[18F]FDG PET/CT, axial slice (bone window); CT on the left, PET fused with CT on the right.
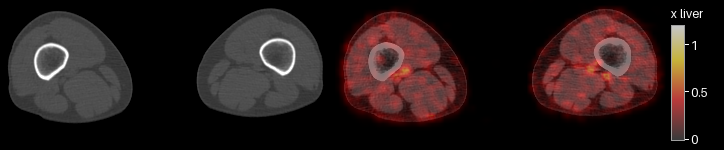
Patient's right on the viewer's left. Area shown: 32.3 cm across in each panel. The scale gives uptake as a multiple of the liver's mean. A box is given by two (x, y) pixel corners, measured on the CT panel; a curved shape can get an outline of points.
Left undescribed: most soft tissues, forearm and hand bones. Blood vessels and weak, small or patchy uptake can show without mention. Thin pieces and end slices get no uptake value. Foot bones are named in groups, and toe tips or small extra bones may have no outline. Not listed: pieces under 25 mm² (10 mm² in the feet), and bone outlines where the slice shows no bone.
Thigh level.
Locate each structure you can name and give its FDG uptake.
The left femur is at (259, 37)-(295, 76), about 0.1 x liver. The right femur is at (33, 42)-(69, 81), about 0.1 x liver.